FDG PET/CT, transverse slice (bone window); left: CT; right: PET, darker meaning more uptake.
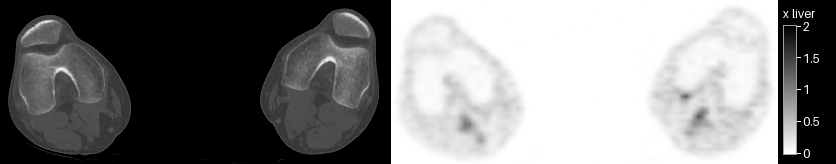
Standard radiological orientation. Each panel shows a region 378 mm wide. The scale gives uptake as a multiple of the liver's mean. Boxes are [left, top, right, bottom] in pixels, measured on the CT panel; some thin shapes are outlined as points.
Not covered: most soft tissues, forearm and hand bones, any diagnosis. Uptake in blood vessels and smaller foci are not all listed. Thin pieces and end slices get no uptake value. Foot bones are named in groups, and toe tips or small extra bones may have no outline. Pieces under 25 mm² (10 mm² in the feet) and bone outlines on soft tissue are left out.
Knee region.
Left femur, [283, 33, 369, 107], mean uptake 0.1 times the liver's. The right femur is at [19, 43, 105, 115], mean uptake 0.1 times the liver's. Left patella [333, 11, 371, 36]: mean uptake 0.1 times the liver's. Right patella [20, 19, 61, 45]: mean uptake 0.1 times the liver's.